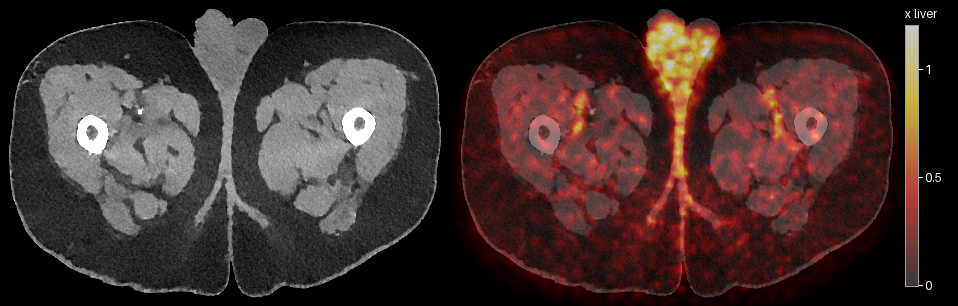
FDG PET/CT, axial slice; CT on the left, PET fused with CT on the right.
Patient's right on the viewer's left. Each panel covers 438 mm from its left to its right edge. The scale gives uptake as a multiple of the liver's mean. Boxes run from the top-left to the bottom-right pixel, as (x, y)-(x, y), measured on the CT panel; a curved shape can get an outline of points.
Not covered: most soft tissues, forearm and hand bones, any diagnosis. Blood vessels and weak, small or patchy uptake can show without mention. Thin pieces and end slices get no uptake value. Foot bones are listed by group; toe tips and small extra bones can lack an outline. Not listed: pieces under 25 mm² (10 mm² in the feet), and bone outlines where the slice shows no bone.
The slice passes through the thighs.
Anatomy and uptake:
Left femur: (343, 106)-(375, 145); mean uptake 0.2 times the liver's
Right femur: (77, 114)-(108, 153); mean uptake 0.2 times the liver's
An area of increased uptake lies between the thighs, covering (196, 23)-(260, 62); peak over 1.2 x liver, where the scale ends. A focus of increased uptake lies between the thighs, at (208, 55)-(238, 90); peak over 1.2 x liver, where the scale ends.